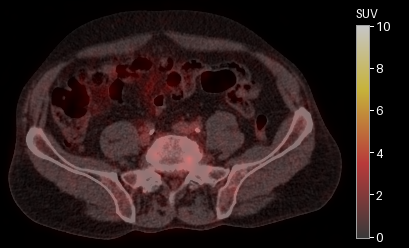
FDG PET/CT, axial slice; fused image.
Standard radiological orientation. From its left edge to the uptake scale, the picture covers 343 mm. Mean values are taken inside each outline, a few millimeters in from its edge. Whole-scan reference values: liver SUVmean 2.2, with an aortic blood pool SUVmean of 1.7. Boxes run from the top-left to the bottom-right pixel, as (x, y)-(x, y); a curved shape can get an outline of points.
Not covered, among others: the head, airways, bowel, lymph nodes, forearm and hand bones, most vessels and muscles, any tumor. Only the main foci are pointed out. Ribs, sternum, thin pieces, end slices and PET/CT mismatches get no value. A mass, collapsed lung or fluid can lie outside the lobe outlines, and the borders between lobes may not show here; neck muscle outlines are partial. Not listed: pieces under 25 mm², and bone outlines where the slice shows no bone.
Pelvic level.
Structures:
Left iliac artery: (192, 121)-(203, 132)
Right iliac artery: (144, 122)-(154, 134)
Left iliac vein: (172, 121)-(193, 134)
Right iliac vein: (138, 133)-(150, 145)
Left deep back muscles: (180, 193)-(211, 223); SUVmean 0.5
Right deep back muscles: (138, 193)-(170, 225); SUVmean 0.7
Left gluteus maximus: (237, 196)-(271, 214)
Right gluteus maximus: (83, 207)-(114, 222)
Left gluteus medius: outline (308, 136) (311, 138) (310, 157) (299, 171) (265, 194) (241, 197) (241, 189) (252, 176) (284, 158); SUVmean 0.6
Right gluteus medius: outline (32, 156) (93, 182) (108, 193) (111, 205) (104, 208) (64, 191) (35, 169); SUVmean 0.6
Left psoas: (204, 113)-(240, 151); SUVmean 0.6
Left iliacus: outline (288, 115) (291, 118) (290, 126) (276, 148) (253, 160) (235, 160) (251, 147) (270, 142); SUVmean 0.5
Right psoas: (101, 122)-(137, 157); SUVmean 0.6
Right iliacus: outline (60, 149) (72, 155) (100, 159) (110, 166) (103, 169) (78, 165) (67, 158)
Left ilium: outline (300, 106) (310, 113) (310, 131) (299, 145) (255, 169) (241, 181) (230, 214) (218, 218) (215, 209) (218, 190) (228, 181) (232, 167) (259, 161) (276, 149) (291, 126) (295, 109); SUVmean 1.1
Right ilium: outline (34, 124) (42, 129) (54, 149) (75, 166) (116, 173) (120, 185) (133, 201) (134, 222) (126, 222) (117, 214) (114, 199) (97, 181) (35, 154) (26, 141) (27, 132); SUVmean 1.0
Sacrum: (121, 159)-(228, 188) and (169, 192)-(176, 203); SUVmean 1.0
Vertebra: (146, 135)-(200, 160); SUVmean 1.5